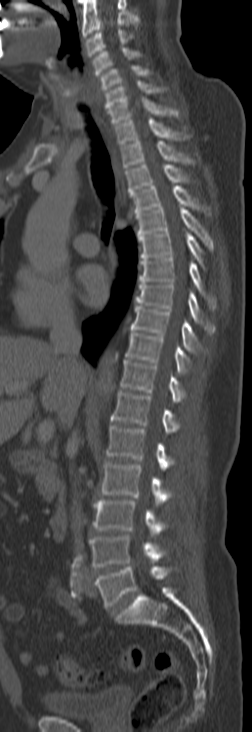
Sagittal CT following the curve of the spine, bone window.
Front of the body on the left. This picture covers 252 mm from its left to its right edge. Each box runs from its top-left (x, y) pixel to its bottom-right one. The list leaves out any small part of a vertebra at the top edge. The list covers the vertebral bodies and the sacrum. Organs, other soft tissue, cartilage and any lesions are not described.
The vertebral bodies shown are:
C2: (83, 0) to (100, 35) (only partly shown)
C3: (86, 35) to (103, 53)
C4: (94, 55) to (109, 70)
C5: (103, 71) to (118, 86)
C6: (106, 89) to (125, 103)
C7: (109, 105) to (130, 121)
T1: (115, 123) to (136, 142)
T2: (122, 143) to (142, 164)
T3: (128, 168) to (150, 188)
T4: (134, 189) to (158, 209)
T5: (139, 210) to (166, 233)
T6: (143, 234) to (170, 257)
T7: (143, 258) to (174, 281)
T8: (142, 285) to (172, 308)
T9: (135, 309) to (167, 332)
T10: (128, 333) to (161, 361)
T11: (122, 363) to (155, 389)
T12: (112, 393) to (149, 422)
L1: (108, 427) to (144, 458)
L2: (103, 465) to (139, 494)
L3: (95, 501) to (133, 530)
L4: (91, 537) to (129, 566)
L5: (97, 569) to (134, 604)
Sacrum and coccyx: (115, 588) to (211, 722)